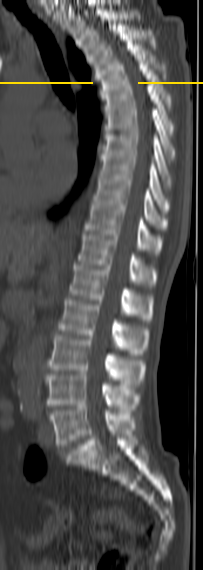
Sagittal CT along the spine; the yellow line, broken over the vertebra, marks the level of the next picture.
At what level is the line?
The line crosses the T5 vertebral body.
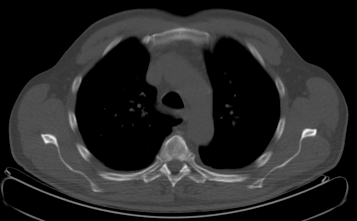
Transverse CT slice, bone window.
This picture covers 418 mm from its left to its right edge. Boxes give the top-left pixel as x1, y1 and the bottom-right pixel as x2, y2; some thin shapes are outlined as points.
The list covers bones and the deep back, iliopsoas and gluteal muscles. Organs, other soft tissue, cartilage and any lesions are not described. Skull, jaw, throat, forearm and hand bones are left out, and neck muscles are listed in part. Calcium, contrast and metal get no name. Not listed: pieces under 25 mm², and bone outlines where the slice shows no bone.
Structures:
T5 vertebra: x1=161 y1=135 x2=190 y2=160 and x1=164 y1=173 x2=185 y2=185
Part of T6: x1=143 y1=164 x2=169 y2=181 and x1=180 y1=165 x2=204 y2=182
Left 2nd rib: x1=248 y1=44 x2=264 y2=65
Left 3rd rib: x1=276 y1=78 x2=284 y2=96
Left 4th rib: x1=275 y1=118 x2=284 y2=139
Left 5th rib: x1=256 y1=152 x2=271 y2=166
Left 6th rib: outline 192,155 194,155 194,162 203,169 218,174 243,176 245,179 230,182 206,178 190,165 189,160
Right 2nd rib: x1=103 y1=37 x2=120 y2=55
Right 3rd rib: x1=72 y1=76 x2=80 y2=92
Right 4th rib: x1=69 y1=112 x2=76 y2=130
Right 5th rib: x1=77 y1=145 x2=89 y2=161
Right 6th rib: outline 158,156 161,159 159,166 141,178 114,180 100,175 100,173 130,175 151,166
Sternum: x1=154 y1=27 x2=208 y2=45
Left scapula: outline 305,128 313,128 316,130 316,132 313,136 305,137 301,141 300,149 297,154 282,166 272,170 264,178 260,186 249,187 248,185 258,179 261,179 274,167 283,163 298,150 301,133
Right scapula: outline 47,133 56,137 63,160 72,168 88,175 100,190 94,190 84,176 70,169 60,158 54,144 44,142 41,135
Left deep back muscles: x1=178 y1=179 x2=208 y2=195
Right deep back muscles: x1=142 y1=177 x2=169 y2=196